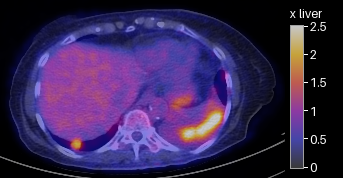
FDG PET/CT, transverse slice; fused image.
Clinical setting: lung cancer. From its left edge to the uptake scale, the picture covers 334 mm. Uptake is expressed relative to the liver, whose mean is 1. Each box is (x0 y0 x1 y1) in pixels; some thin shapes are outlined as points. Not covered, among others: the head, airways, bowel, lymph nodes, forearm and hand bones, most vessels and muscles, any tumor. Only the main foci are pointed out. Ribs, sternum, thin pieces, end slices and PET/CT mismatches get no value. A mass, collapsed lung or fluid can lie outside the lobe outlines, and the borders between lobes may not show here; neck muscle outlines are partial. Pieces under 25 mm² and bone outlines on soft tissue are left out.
Level of the lung bases and upper abdomen.
[{"structure": "liver", "location": "(39 43 141 142)", "uptake": "here 1.0 times the whole liver's mean"}, {"structure": "right lower lobe", "location": "outline 115,125 114,134 100,147 90,151 80,149 80,145 84,141 90,141 106,134 and (55 136 69 147)"}, {"structure": "left upper lobe", "location": "(216 71 225 103)"}, {"structure": "spleen", "location": "(179 103 207 120)"}, {"structure": "stomach", "location": "(175 85 195 102)"}, {"structure": "myocardium", "location": "(164 43 198 84)"}, {"structure": "right ventricle", "location": "(138 39 181 69)", "uptake": "mean uptake 0.7 times the liver's"}, {"structure": "aorta", "location": "(149 98 168 117)", "uptake": "mean uptake 0.8 times the liver's"}, {"structure": "inferior vena cava", "location": "(124 94 136 107)"}, {"structure": "left deep back muscles", "location": "(140 148 172 161)"}, {"structure": "right deep back muscles", "location": "(102 146 132 160)", "uptake": "mean uptake 0.4 times the liver's"}, {"structure": "sternum", "location": "(127 26 133 30)"}, {"structure": "vertebrae (parts of two levels)", "location": "(115 110 158 152) and (133 144 138 158)", "uptake": "mean uptake 0.9 times the liver's"}, {"structure": "right ribs", "location": "(62 37 73 43) and (38 54 47 66) and (35 83 38 96) and (36 114 44 131) and (98 126 122 151) and (58 146 81 158)"}, {"structure": "left ribs", "location": "(181 26 197 37) and (214 48 225 59) and (226 74 231 88) and (224 102 230 121) and (149 127 177 150) and (191 139 214 153)"}]
A focus of increased uptake lies in the lower chest or upper abdomen, left of the midline, at (183 112 220 138); peak over 2.5 x liver, where the scale ends.